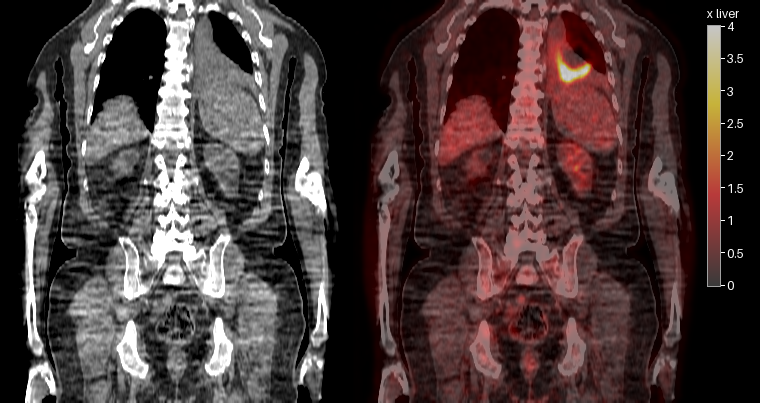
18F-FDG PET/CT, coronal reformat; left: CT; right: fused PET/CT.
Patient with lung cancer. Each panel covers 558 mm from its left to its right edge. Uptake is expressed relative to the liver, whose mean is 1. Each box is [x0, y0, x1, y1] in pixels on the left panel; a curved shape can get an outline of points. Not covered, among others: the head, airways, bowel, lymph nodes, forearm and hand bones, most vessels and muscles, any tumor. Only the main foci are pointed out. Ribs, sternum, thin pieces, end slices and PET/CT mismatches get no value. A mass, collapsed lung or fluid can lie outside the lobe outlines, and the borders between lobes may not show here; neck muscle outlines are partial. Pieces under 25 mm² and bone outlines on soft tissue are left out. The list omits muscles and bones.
The plane lies in the back part of the trunk.
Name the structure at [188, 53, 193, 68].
Aorta.
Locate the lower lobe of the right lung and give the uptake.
At [99, 12, 164, 102] and [150, 125, 152, 130]; about 0.3 x liver.
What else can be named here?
Right kidney: [111, 150, 138, 177]
Left kidney: [203, 144, 239, 196]; about 1.1 x liver
Liver: [86, 97, 146, 165]; mean uptake on this slice 1.0 times the whole liver's mean
Upper lobe of the right lung: outline 136,9 149,9 152,15 146,15 145,18 140,18 139,21 133,21 132,24 125,24 124,27 120,27 118,31 119,43 113,49 109,49 113,34 119,25 122,24 126,16 130,16 131,12 135,12
Upper lobe of the left lung: [228, 34, 239, 46]
Spleen: [199, 84, 263, 152]; about 0.8 x liver
An area of increased uptake lies in the chest, left of the midline, covering [199, 44, 239, 83]; peak above the display maximum of 4 x liver.